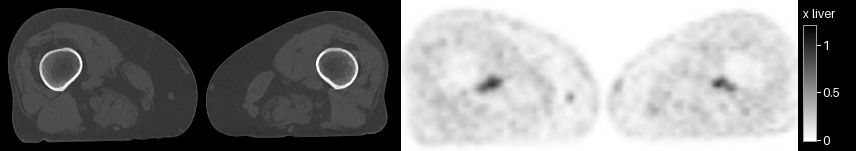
FDG PET/CT, transverse slice (bone window); CT on the left, PET in inverted gray scale on the right.
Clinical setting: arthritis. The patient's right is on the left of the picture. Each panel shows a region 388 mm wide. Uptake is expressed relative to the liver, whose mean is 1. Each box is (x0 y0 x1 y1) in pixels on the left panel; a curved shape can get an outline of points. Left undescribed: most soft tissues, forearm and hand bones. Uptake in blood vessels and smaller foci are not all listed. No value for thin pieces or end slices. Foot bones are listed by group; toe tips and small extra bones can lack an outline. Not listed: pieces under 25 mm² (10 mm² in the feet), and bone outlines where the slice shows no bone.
The slice passes through the thighs.
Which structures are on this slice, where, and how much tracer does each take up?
| Structure | Location | Uptake |
|---|---|---|
| left femur | (315 46 359 88) | mean uptake 0.1 times the liver's |
| right femur | (39 46 82 90) | mean uptake 0.1 times the liver's |